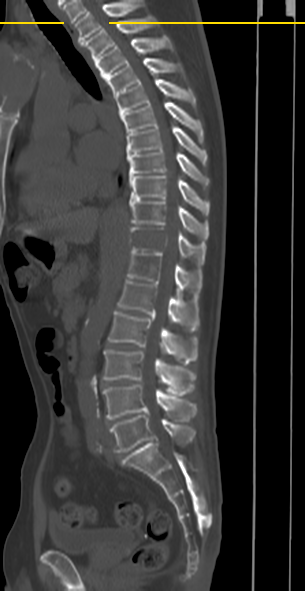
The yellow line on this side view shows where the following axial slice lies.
The slice is at T1.
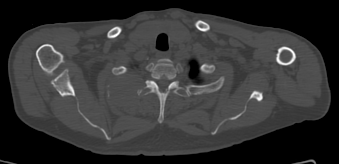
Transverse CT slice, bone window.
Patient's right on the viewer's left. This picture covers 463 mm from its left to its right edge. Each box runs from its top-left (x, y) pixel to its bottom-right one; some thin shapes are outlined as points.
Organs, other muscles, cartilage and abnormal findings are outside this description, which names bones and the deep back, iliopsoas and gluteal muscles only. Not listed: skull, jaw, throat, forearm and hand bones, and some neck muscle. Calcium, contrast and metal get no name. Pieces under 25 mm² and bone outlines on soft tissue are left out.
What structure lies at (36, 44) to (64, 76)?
Right humerus.
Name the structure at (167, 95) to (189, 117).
Left deep back muscles.
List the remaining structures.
Left scapula: outline (254, 90) (261, 91) (261, 100) (249, 100) (246, 106) (247, 110) (229, 122) (223, 123) (213, 133) (216, 126) (222, 120) (235, 116) (244, 109)
Left humerus: (275, 46) to (295, 65)
Part of T2: outline (147, 81) (155, 82) (161, 93) (168, 91) (169, 85) (177, 81) (177, 85) (189, 95) (174, 93) (174, 89) (171, 88) (165, 100) (160, 123) (158, 95) (155, 92) (139, 94) (140, 90) (147, 85)
Part of C7: (159, 59) to (170, 61)
T1 vertebra: (151, 63) to (176, 79)
Left 1st rib: (201, 63) to (214, 72) and (177, 66) to (180, 70)
Left clavicle: (195, 20) to (209, 31)
Left 2nd rib: (186, 76) to (224, 94)
Right clavicle: (107, 26) to (121, 38)
Right scapula: outline (64, 69) (68, 70) (67, 74) (74, 89) (80, 111) (91, 122) (103, 127) (109, 138) (106, 138) (99, 128) (95, 128) (87, 123) (81, 114) (77, 112) (77, 101) (74, 100) (72, 96) (61, 96) (51, 83) (56, 75)
Right 1st rib: (112, 67) to (127, 74) and (147, 64) to (151, 68)
Right deep back muscles: (138, 94) to (158, 119)